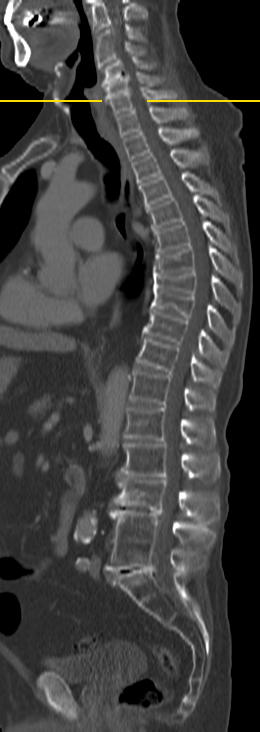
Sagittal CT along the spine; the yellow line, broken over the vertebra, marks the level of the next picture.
The slice is at C7.
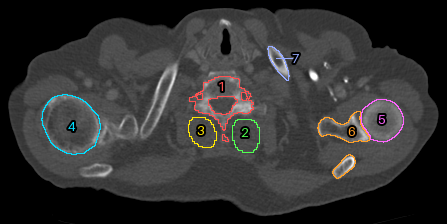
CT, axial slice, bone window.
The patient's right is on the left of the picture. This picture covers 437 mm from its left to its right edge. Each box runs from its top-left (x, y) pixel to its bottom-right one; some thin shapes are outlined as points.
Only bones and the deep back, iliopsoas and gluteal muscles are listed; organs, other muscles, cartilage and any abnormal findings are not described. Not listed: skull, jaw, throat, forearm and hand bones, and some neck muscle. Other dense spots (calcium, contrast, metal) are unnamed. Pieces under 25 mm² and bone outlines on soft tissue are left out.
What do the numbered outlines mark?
1: C7 vertebra
2: left deep back muscles (part)
3: right deep back muscles (part)
4: right humerus
5: left humerus
6: left scapula
7: left clavicle
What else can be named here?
Part of C6: (223, 71) to (234, 75)
Part of T1: (254, 105) to (265, 113)
Right clavicle: outline (175, 61) (178, 61) (178, 66) (165, 107) (148, 135) (139, 138) (139, 127) (165, 67)
Right scapula: (96, 114) to (138, 146) and (80, 162) to (111, 177)